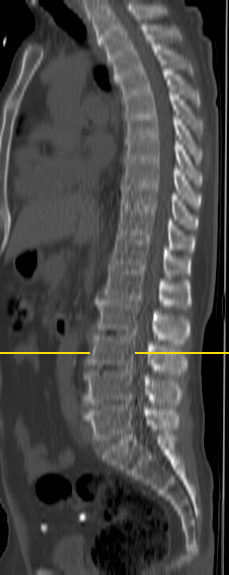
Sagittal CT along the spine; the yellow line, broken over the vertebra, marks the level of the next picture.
The slice is at L3.
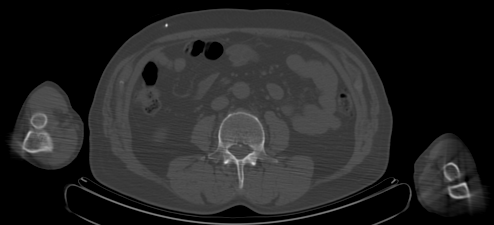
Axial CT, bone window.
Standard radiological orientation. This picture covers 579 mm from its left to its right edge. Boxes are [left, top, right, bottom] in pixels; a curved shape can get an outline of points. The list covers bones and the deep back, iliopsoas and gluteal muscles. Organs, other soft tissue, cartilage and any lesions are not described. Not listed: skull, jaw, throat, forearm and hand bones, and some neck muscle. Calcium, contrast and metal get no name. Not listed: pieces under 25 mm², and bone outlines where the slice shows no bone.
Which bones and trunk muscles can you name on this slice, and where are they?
| Structure | Location |
|---|---|
| L3 vertebra | [208, 112, 268, 188] |
| left deep back muscles | [246, 163, 306, 201] |
| right deep back muscles | [172, 164, 236, 201] |
| left psoas | [266, 113, 287, 151] |
| right psoas | [193, 117, 212, 149] |